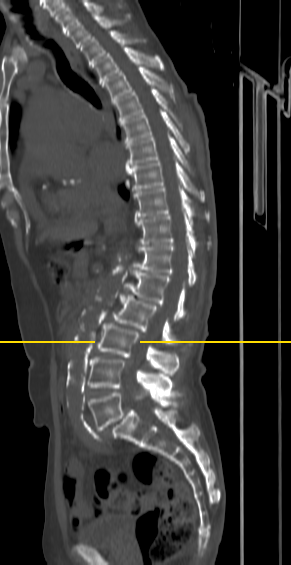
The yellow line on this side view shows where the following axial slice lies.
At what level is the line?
Level: L3.
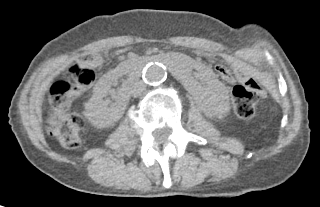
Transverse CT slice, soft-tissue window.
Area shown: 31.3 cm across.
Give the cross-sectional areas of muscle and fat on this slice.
Visceral fat: 56 cm², mean density -70 HU
Subcutaneous fat: 106 cm², mean density -79 HU
Skeletal muscle: 121 cm², mean density 28 HU